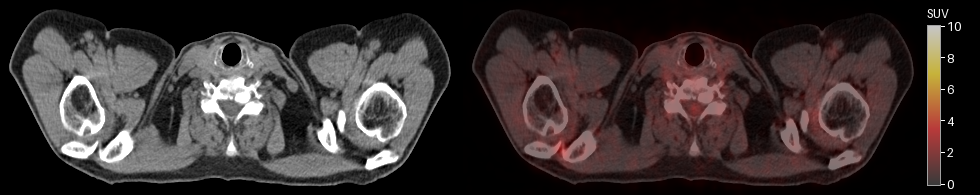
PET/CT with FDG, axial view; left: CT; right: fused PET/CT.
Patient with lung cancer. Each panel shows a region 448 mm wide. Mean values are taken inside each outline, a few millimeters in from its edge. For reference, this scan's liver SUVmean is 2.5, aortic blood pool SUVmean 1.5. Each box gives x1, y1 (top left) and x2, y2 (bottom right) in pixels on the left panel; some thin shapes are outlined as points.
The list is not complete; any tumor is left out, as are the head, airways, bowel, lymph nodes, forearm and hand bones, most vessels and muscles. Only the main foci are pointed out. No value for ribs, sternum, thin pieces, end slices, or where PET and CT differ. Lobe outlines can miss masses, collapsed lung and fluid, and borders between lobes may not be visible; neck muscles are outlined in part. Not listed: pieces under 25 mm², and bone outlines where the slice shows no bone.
The slice passes through the lower neck.
On this slice:
- Left thyroid lobe: x1=252 y1=53 x2=259 y2=69
- Right thyroid lobe: x1=204 y1=55 x2=215 y2=74
- Left deep back muscles (part): x1=238 y1=122 x2=265 y2=150; SUVmean about 0.9
- Right deep back muscles (part): x1=193 y1=121 x2=220 y2=146; SUVmean about 0.9
- Left clavicle: x1=318 y1=120 x2=340 y2=152; SUVmean about 0.9
- Right clavicle: x1=100 y1=131 x2=133 y2=161; SUVmean about 1.1
- Left humerus: x1=355 y1=82 x2=405 y2=141; SUVmean about 0.5
- Right humerus: x1=59 y1=75 x2=104 y2=138; SUVmean about 0.7
- Left scapula: x1=366 y1=150 x2=395 y2=169 and x1=335 y1=111 x2=344 y2=136; SUVmean about 0.6
- Right scapula: x1=62 y1=138 x2=98 y2=158; SUVmean about 0.8
- Cervical vertebrae (parts of two levels): x1=201 y1=77 x2=261 y2=101 and x1=201 y1=99 x2=218 y2=109 and x1=247 y1=102 x2=261 y2=109 and x1=201 y1=105 x2=226 y2=121 and x1=236 y1=105 x2=260 y2=120 and x1=229 y1=144 x2=234 y2=150; SUVmean about 1.3